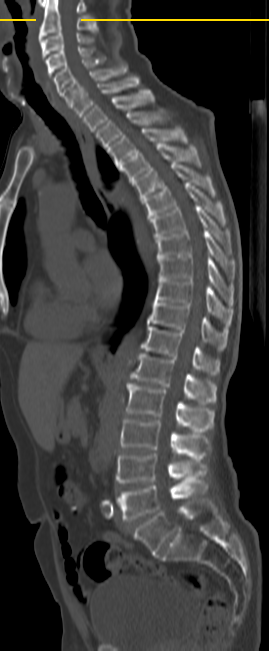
The yellow line on this side view shows where the following axial slice lies.
The line crosses the C2 vertebral body.
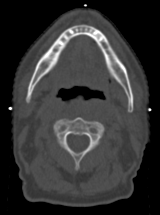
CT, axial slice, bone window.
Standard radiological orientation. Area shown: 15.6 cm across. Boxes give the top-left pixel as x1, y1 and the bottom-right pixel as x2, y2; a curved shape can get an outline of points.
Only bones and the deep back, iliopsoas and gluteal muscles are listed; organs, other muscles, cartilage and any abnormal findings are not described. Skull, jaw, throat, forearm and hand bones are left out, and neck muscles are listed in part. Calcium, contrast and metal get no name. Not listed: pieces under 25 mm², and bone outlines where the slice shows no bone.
| Structure | Location |
|---|---|
| C2 | x1=54 y1=118 x2=103 y2=169 |